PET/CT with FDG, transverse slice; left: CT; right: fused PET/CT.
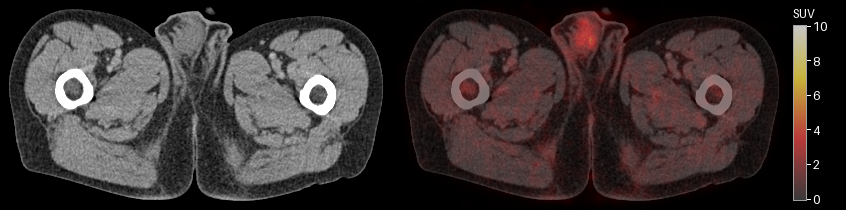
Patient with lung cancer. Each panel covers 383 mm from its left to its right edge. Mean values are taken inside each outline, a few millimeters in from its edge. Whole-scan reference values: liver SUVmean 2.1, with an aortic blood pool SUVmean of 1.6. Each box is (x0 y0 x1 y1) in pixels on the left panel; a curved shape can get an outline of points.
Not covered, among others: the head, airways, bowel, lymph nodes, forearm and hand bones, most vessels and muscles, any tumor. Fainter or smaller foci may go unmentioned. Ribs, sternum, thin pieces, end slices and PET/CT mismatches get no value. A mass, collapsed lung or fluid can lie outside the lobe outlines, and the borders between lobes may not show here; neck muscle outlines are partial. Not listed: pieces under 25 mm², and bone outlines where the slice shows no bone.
Upper thighs.
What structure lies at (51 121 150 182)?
Right gluteus maximus, SUVmean 0.7.
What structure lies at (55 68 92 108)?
Right femur, SUVmean 1.0.
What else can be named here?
Left femur: (300 75 335 114); SUVmean 0.9
Left gluteus maximus: (248 126 337 179); SUVmean 0.8